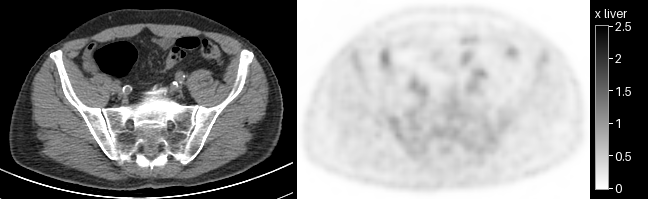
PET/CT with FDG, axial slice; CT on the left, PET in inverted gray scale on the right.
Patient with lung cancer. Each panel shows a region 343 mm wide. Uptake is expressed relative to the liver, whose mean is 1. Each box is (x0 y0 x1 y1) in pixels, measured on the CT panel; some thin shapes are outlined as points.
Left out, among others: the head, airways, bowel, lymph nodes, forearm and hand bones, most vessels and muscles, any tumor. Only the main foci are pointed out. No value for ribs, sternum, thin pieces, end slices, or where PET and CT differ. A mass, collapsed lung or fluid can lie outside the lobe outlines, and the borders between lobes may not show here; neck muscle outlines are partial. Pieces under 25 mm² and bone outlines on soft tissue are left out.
Pelvic level.
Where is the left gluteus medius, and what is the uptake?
Outline 254,68 260,70 265,82 262,113 254,121 232,127 211,139 209,136 216,122 247,91; mean uptake 0.3 times the liver's.
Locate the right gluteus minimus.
Outline 50,64 54,66 61,90 73,110 57,97 52,86.
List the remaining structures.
Left iliopsoas: (186 60 238 105); mean uptake 0.2 times the liver's
Right iliac vein: (114 86 121 94)
Right iliopsoas: (65 63 112 106); mean uptake 0.3 times the liver's
Left gluteus maximus: (192 131 248 173); mean uptake 0.2 times the liver's
Right gluteus maximus: (39 131 113 177); mean uptake 0.3 times the liver's
Left ilium: outline 244,50 250,52 252,58 247,66 242,88 217,115 196,155 186,163 181,162 180,158 195,128 198,108 217,106 231,93 237,82; mean uptake 0.6 times the liver's
Right gluteus medius: (33 70 89 138); mean uptake 0.3 times the liver's
Sacrum: (103 90 196 169); mean uptake 0.6 times the liver's
Right iliac artery: (112 83 117 89)
Left iliac vein: (172 85 180 91)
Right ilium: outline 56,51 61,53 63,68 74,93 87,106 100,109 114,145 115,159 106,155 81,113 66,97 58,69 50,57; mean uptake 0.7 times the liver's
Left iliac artery: (176 72 184 82)
Right deep back muscles: (123 162 146 176)
Left deep back muscles: (160 163 179 175)